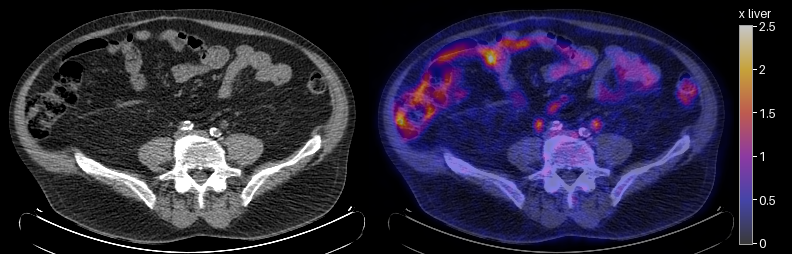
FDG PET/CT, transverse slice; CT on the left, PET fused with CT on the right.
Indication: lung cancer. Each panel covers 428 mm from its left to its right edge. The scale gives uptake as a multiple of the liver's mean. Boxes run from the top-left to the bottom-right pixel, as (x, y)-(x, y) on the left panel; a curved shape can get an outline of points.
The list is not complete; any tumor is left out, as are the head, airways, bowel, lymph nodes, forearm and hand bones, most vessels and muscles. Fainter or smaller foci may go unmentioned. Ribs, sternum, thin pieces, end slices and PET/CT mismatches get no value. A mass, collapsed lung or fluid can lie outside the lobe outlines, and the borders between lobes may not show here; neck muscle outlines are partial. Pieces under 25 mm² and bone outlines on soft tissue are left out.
Level of the iliac crests.
Left common iliac artery: (209, 127)-(221, 137). The right common iliac artery is at (179, 121)-(192, 129). Left common iliac vein: (190, 130)-(208, 138). The right common iliac vein is at (174, 130)-(184, 140). The left deep back muscles are at (207, 193)-(240, 225), mean uptake 0.3 times the liver's. Right deep back muscles, (157, 190)-(196, 225), mean uptake 0.3 times the liver's. The left gluteus medius is at outline (306, 158) (308, 165) (302, 172) (276, 188) (262, 194) (257, 193) (268, 178). The right gluteus medius is at (101, 180)-(137, 199). Left psoas, (225, 135)-(260, 164), mean uptake 0.3 times the liver's. Right psoas, (140, 138)-(171, 169), mean uptake 0.4 times the liver's. Left ilium, outline (315, 136) (319, 137) (320, 142) (313, 153) (269, 176) (244, 205) (242, 192) (255, 175) (289, 161), mean uptake 0.5 times the liver's. Right ilium, outline (78, 153) (111, 171) (144, 183) (154, 196) (153, 206) (149, 207) (125, 184) (86, 172) (76, 160), mean uptake 0.6 times the liver's. Vertebrae (parts of two levels), (160, 137)-(239, 196) and (180, 183)-(189, 191) and (212, 183)-(220, 190), mean uptake 0.6 times the liver's.
There is increased uptake outside the named organs at (118, 52)-(125, 62) and (29, 118)-(34, 124) (highest among them: peak above 2.5 times the liver's mean, the top of the scale).